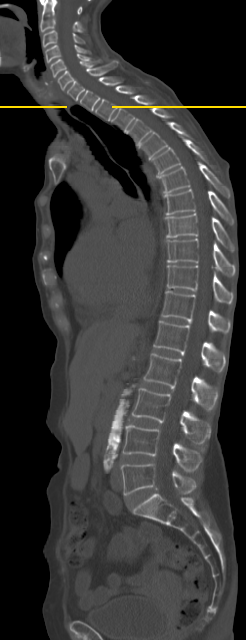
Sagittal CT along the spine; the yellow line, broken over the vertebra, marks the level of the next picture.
The line crosses the T2 vertebral body.
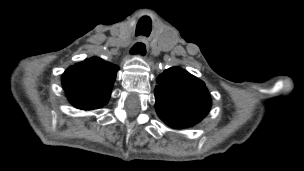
Axial CT, soft-tissue window.
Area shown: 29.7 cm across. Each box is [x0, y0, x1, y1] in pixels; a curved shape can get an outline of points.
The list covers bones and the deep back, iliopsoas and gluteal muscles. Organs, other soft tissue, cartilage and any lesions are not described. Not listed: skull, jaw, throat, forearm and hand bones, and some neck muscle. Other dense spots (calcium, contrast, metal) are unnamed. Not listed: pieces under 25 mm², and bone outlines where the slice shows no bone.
Part of T1 at [123, 57, 150, 70]. T2 at [121, 71, 150, 93]. Part of T3 at [140, 95, 146, 108] and [115, 109, 125, 121] and [118, 92, 126, 107]. Part of T4 at [98, 114, 114, 124] and [146, 125, 160, 137] and [140, 115, 146, 122]. The left rib 1 is at [186, 68, 200, 76]. Left rib 2 at [212, 91, 219, 99]. Left rib 3 at [211, 106, 219, 117]. Left rib 4: [183, 129, 202, 137] and [151, 120, 167, 131]. Right rib 1 at [72, 54, 85, 59]. The right rib 2 is at [54, 68, 63, 74]. Right rib 3: [52, 85, 60, 94]. Right rib 4: [61, 106, 108, 119]. The left clavicle is at [253, 81, 282, 92]. Left paraspinal muscles at [132, 131, 153, 148]. The right paraspinal muscles are at [100, 125, 122, 148].